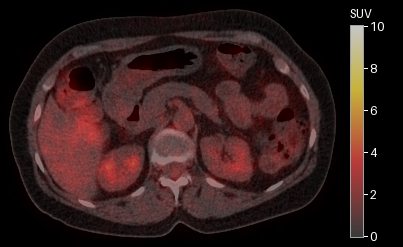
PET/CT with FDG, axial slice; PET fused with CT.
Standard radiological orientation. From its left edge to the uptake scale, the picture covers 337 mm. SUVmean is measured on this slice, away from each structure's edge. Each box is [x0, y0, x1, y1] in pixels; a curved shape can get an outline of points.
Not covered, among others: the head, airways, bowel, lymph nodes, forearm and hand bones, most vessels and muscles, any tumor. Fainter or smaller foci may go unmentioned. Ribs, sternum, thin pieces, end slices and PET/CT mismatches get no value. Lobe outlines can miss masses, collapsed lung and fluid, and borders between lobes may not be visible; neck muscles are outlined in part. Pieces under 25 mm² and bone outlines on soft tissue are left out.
Abdomen.
On this slice:
- Left kidney: [200, 137, 252, 181]; SUVmean 2.1, similar to the liver
- Right kidney: [97, 145, 144, 191]; SUVmean 2.4, above the liver
- Liver: [37, 97, 102, 198] and [122, 54, 135, 62]; SUVmean 2.0
- Pancreas: [142, 82, 219, 122]; SUVmean 0.9, below the liver
- Spleen: [294, 143, 299, 156]
- Stomach: [113, 45, 201, 90]; SUVmean 0.7, well below the liver
- Aorta: [173, 109, 193, 130]; SUVmean 1.6, below the liver
- Inferior vena cava: [139, 117, 156, 130]
- Portal and splenic vein: [170, 92, 181, 96]
- Left deep back muscles: [182, 183, 244, 216]; SUVmean 0.7
- Right deep back muscles: [108, 188, 170, 221]; SUVmean 0.8
- Vertebrae (parts of two levels): [157, 129, 185, 136] and [153, 155, 181, 164] and [160, 177, 187, 204]
- Right ribs: [34, 105, 41, 119] and [36, 152, 42, 170] and [131, 188, 143, 196] and [79, 200, 93, 205]
- Left ribs: [280, 66, 287, 71] and [300, 85, 307, 97] and [310, 129, 315, 145] and [206, 179, 224, 187] and [268, 180, 282, 190]